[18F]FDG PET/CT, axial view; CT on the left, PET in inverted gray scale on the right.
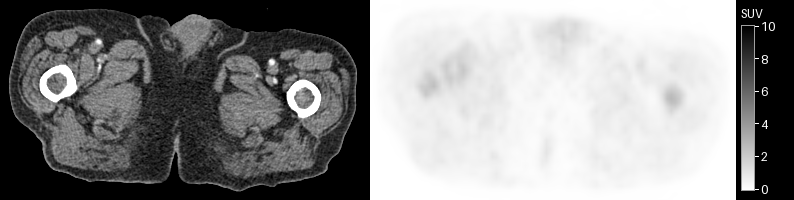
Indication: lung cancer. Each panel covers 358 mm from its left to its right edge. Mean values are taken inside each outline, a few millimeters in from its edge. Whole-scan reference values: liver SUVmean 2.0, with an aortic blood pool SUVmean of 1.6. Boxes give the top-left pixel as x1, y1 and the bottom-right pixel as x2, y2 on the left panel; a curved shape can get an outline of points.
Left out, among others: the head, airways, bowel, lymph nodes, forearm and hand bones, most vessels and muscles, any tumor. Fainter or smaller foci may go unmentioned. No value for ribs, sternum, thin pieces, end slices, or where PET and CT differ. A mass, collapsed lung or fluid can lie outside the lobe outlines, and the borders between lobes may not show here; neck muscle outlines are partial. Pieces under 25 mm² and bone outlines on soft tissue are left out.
Level of the upper thighs, below the pelvic bones.
Structures:
Left gluteus maximus: x1=233 y1=131 x2=309 y2=173; mean SUV 0.5
Right gluteus maximus: x1=51 y1=118 x2=126 y2=168; mean SUV 0.6
Left femur: x1=286 y1=80 x2=320 y2=118; mean SUV 1.7
Right femur: x1=39 y1=65 x2=77 y2=102; mean SUV 1.6